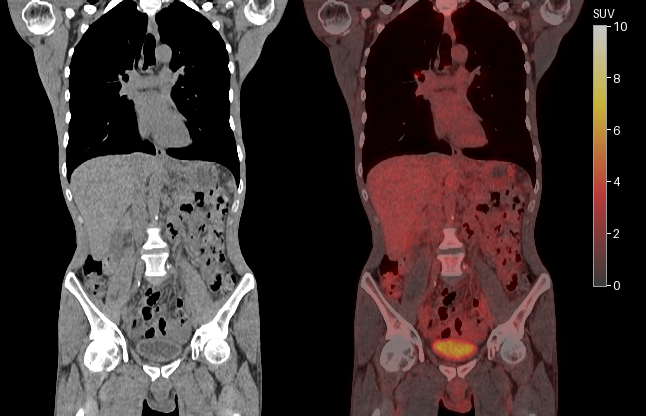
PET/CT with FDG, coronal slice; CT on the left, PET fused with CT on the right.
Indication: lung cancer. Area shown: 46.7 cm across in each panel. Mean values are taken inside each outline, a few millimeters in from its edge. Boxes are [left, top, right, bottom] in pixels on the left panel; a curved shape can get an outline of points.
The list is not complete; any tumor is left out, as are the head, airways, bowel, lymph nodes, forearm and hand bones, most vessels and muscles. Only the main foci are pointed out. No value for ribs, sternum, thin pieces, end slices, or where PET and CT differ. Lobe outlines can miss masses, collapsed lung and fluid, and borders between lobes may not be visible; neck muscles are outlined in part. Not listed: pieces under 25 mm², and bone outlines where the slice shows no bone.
The plane lies in the middle of the trunk.
Anatomy and uptake:
- Urinary bladder: [137, 339, 181, 359]; peak SUV 6.4 in this picture
- Gallbladder: [109, 234, 116, 248]
- Liver: [70, 154, 157, 256]; SUVmean 2.4
- Left lower lobe: [166, 103, 238, 183]; SUVmean 0.4, well below the liver
- Right lower lobe: [66, 105, 154, 179]; SUVmean 0.4, well below the liver
- Right middle lobe: [69, 88, 132, 113]; SUVmean 0.4, well below the liver
- Left upper lobe: [155, 2, 228, 119]; SUVmean 0.5, well below the liver
- Right upper lobe: [69, 0, 146, 93] and [123, 77, 126, 80]; SUVmean 0.4, well below the liver
- Pancreas: [172, 184, 192, 203]; SUVmean 2.1, similar to the liver
- Spleen: [229, 182, 231, 186]
- Stomach: [168, 161, 217, 190]; SUVmean 1.8, below the liver
- Myocardium: outline 175,112 183,116 191,131 192,141 186,147 169,147 157,140 157,135 168,142 182,142 185,140 185,133 173,115; SUVmean 1.3, below the liver
- Left atrium: [137, 92, 173, 134]; SUVmean 2.0, below the liver
- Right atrium: [137, 120, 145, 134]
- Left ventricle: [160, 118, 184, 141]; SUVmean 1.9, below the liver
- Aorta: [147, 172, 163, 218] and [154, 47, 170, 61]; SUVmean 1.9, below the liver
- Left iliac artery: [166, 264, 176, 274] and [187, 298, 193, 312]
- Right iliac artery: [127, 277, 139, 299]
- Left external iliac vein: [192, 313, 197, 327]
- Right iliac vein: [135, 260, 143, 278] and [121, 305, 126, 319]; SUVmean 1.8, below the liver
- Inferior vena cava: [132, 174, 145, 235] and [131, 152, 144, 166] and [140, 133, 145, 140]; SUVmean 2.2, similar to the liver
- Pulmonary artery: [124, 69, 172, 91]; SUVmean 1.8, below the liver
- Left gluteus medius: [240, 296, 256, 344]; SUVmean 0.6
- Right gluteus medius: [59, 292, 73, 351]; SUVmean 0.6
- Left gluteus minimus: [232, 298, 246, 348]; SUVmean 0.7
- Right gluteus minimus: [72, 298, 87, 342]; SUVmean 0.6
- Left iliopsoas: outline 178,253 198,275 212,302 229,294 226,303 214,313 211,319 203,323 196,318 196,311 189,299 187,287 176,259 and [218, 358, 236, 381]; SUVmean 0.9
- Right iliopsoas: [87, 247, 134, 321] and [87, 377, 98, 387]; SUVmean 0.8
- Left ilium and acetabulum: outline 244,274 252,275 253,286 240,296 226,324 225,336 215,336 207,344 205,342 202,348 198,350 197,357 193,359 191,354 188,353 188,349 196,330 215,318 215,315 227,303 234,290 239,286; SUVmean 1.2
- Left pubic bone: [161, 360, 179, 378]; SUVmean 1.7
- Right ilium and acetabulum: outline 69,272 75,275 80,288 87,296 87,299 90,300 90,303 112,322 122,335 125,341 125,348 128,350 126,361 123,361 122,349 115,348 108,342 93,342 93,339 90,338 91,324 88,321 88,317 73,292 64,286 66,275; SUVmean 1.2
- Right pubic bone: [143, 365, 158, 379]; SUVmean 1.7
- Left clavicle: [203, 2, 211, 8]
- Right clavicle: [84, 6, 94, 14]
- Left femur: [204, 337, 229, 364] and [232, 412, 239, 415]; SUVmean 0.6
- Right femur: [84, 337, 118, 372] and [76, 407, 83, 415]; SUVmean 0.6
- Left humerus: [244, 0, 273, 23]; SUVmean 0.7
- Right humerus: [22, 0, 54, 35]; SUVmean 0.6
- Left scapula: [227, 2, 231, 5]
- Right scapula: [65, 7, 73, 18] and [48, 30, 51, 33]
- Vertebrae (parts of four levels): [140, 0, 160, 8] and [143, 9, 154, 14] and [143, 229, 165, 248] and [141, 253, 167, 274]; SUVmean 2.0
- Right ribs: [104, 0, 121, 12] and [81, 24, 87, 33] and [69, 49, 73, 55] and [65, 67, 69, 76] and [65, 90, 69, 100] and [66, 112, 70, 123] and [63, 133, 67, 145] and [62, 163, 65, 175] and [66, 189, 71, 200]
- Left ribs: [180, 0, 198, 10] and [213, 22, 218, 29] and [226, 45, 229, 51] and [229, 62, 232, 72] and [229, 90, 231, 102] and [229, 116, 233, 128] and [237, 146, 240, 160] and [238, 180, 242, 192] and [232, 201, 238, 211]